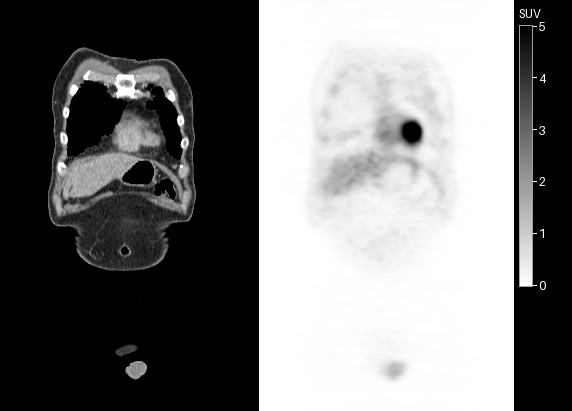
[18F]FDG PET/CT, coronal view; CT on the left, PET in inverted gray scale on the right.
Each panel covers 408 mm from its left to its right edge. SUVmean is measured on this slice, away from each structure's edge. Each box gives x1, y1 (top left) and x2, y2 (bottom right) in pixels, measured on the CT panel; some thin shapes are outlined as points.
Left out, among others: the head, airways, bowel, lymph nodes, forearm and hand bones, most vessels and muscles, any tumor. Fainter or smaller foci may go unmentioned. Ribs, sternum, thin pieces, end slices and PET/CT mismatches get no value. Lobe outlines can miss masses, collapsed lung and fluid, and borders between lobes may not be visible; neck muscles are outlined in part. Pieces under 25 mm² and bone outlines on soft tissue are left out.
The plane lies in the front part of the trunk.
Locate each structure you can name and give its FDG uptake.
Outlined structures:
Liver: x1=63 y1=152 x2=139 y2=198; SUVmean about 1.6
Right middle lobe: outline 109,99 123,105 119,109 118,119 110,132 107,134 103,132 95,144 87,142 86,144 88,145 83,149 82,147 71,147 70,153 68,150 74,142 73,138 68,138 68,135 69,137 72,136 70,131 73,129 71,126 74,129 72,132 78,135 83,132 83,129 87,128 84,124 87,124 90,129 92,126 96,128 98,122 102,124 106,118 112,118 113,114 110,113 113,105 and outline 75,96 81,96 82,98 83,96 85,96 86,98 87,96 90,96 87,98 88,99 105,98 105,100 103,104 101,102 99,102 98,104 97,102 96,106 96,103 93,100 92,106 88,107 90,109 90,112 87,112 86,110 87,107 89,106 88,103 86,102 85,106 83,104 82,105 82,108 84,110 81,111 86,115 80,115 81,111 79,110 78,101 83,101 84,99 80,97 73,98 and x1=73 y1=107 x2=78 y2=127 and x1=70 y1=105 x2=71 y2=115
Left upper lobe: x1=147 y1=98 x2=180 y2=157; SUVmean about 0.5, well below the liver
Right upper lobe: outline 97,84 100,88 104,90 105,95 109,98 98,97 97,95 93,97 90,92 86,91 85,89 83,95 83,90 85,88 86,90 90,90 91,92 96,92 98,89
Stomach: x1=120 y1=160 x2=156 y2=185; SUVmean about 0.5, well below the liver
Myocardium: x1=150 y1=135 x2=159 y2=144; peak over SUV 5, where the scale ends
Right ventricle: x1=116 y1=118 x2=151 y2=149; SUVmean about 2.1, above the liver
Sternum: x1=116 y1=75 x2=134 y2=97
Right ribs: x1=84 y1=73 x2=88 y2=80 and x1=70 y1=86 x2=77 y2=95 and x1=64 y1=109 x2=69 y2=117 and x1=61 y1=133 x2=67 y2=142 and x1=57 y1=163 x2=65 y2=170
Left ribs: x1=169 y1=90 x2=173 y2=100 and x1=177 y1=116 x2=182 y2=125 and x1=180 y1=137 x2=186 y2=147